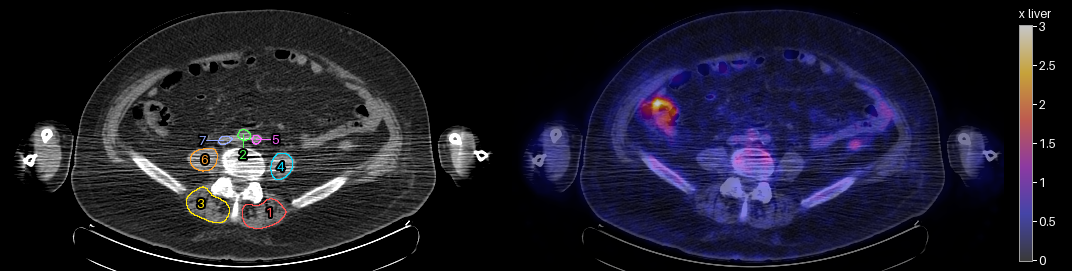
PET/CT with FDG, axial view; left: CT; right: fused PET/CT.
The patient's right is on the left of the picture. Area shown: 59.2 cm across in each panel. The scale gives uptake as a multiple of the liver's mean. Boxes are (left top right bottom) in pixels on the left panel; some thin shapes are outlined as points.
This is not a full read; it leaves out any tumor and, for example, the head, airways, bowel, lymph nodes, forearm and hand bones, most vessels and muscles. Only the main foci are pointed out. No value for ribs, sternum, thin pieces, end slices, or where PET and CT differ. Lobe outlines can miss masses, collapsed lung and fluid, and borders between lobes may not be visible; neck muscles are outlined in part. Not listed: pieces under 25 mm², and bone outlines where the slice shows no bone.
Lower abdomen, at the iliac crests.
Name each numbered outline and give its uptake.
1: left paraspinal muscles, about 0.4 x liver
2: right common iliac artery
3: right paraspinal muscles, about 0.4 x liver
4: left psoas muscle, about 0.3 x liver
5: left common iliac artery
6: right psoas muscle, about 0.5 x liver
7: right common iliac vein
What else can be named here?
Left iliac bone: outline 338,177 344,177 344,182 325,197 301,206 292,203; about 0.7 x liver
Right iliac bone: outline 134,155 146,159 184,189 177,192 150,176 134,161; about 0.8 x liver
Vertebrae (parts of two levels): (223 148 264 179) and (211 178 227 191) and (215 182 232 196) and (250 182 262 201) and (242 187 256 202) and (233 203 236 214); about 0.9 x liver
There is also increased uptake at (143 98 165 111) (peak above the display maximum of 3 x liver), outside the named organs.